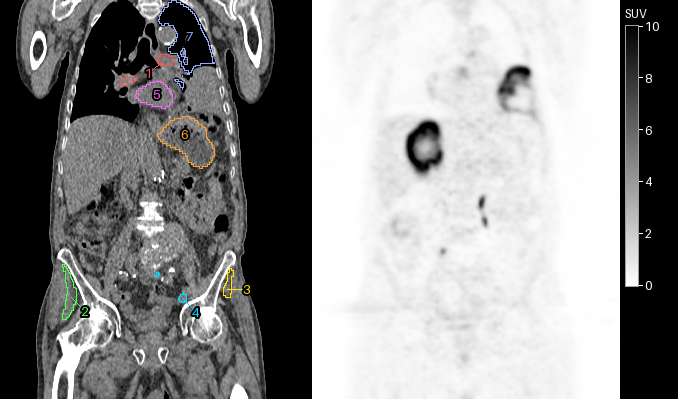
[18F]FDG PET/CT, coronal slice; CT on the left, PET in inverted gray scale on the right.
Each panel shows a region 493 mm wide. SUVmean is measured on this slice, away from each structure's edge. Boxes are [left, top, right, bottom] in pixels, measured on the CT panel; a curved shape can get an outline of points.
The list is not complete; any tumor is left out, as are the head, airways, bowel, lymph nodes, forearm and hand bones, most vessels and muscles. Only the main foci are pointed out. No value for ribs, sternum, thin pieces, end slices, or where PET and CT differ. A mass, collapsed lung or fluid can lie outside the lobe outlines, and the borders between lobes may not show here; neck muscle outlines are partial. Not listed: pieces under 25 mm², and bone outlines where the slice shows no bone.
The plane lies in the middle of the trunk.
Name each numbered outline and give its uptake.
1: pulmonary artery, SUVmean about 1.1
2: right gluteus minimus, SUVmean about 0.6
3: left gluteus minimus
4: left iliac or femoral vein
5: left atrium, SUVmean about 1.0
6: stomach, SUVmean about 0.9
7: left upper lobe, SUVmean about 0.3
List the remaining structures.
Urinary bladder: [136, 313, 167, 331]; peak SUV 2.1 in this picture
Liver: [62, 116, 123, 213] and outline 121,120 133,129 135,154 131,154 128,147 127,139 129,131 126,124; SUVmean about 1.1
Right lower lobe: [70, 99, 137, 121]; SUVmean about 0.3
Right middle lobe: [73, 79, 123, 108]; SUVmean about 0.2
Right upper lobe: [77, 0, 143, 81]; SUVmean about 0.2
Pancreas: [175, 159, 188, 173]; SUVmean about 1.4
Aorta: [138, 129, 163, 181] and [157, 28, 175, 42]; SUVmean about 1.1
Left iliac artery: [148, 262, 159, 276] and [161, 268, 173, 282]
Left external iliac artery: [182, 287, 187, 293]
Right iliac artery: [119, 272, 127, 278]
Right external iliac artery: [110, 285, 116, 293]
Right iliac vein: [126, 255, 136, 269]; SUVmean about 0.9
Right external iliac vein: [112, 292, 119, 302]
Inferior vena cava: [123, 154, 139, 190]; SUVmean about 1.1
Portal and splenic vein: [173, 159, 176, 162]
Right gluteus medius: [48, 273, 64, 316]; SUVmean about 0.6
Left iliopsoas: [182, 247, 220, 297] and [217, 332, 228, 362]; SUVmean about 0.4
Right iliopsoas: outline 124,227 128,227 125,256 116,278 108,288 108,297 105,299 98,295 95,288 89,284 79,271 79,268 83,272 92,275 98,281 102,281 109,251 and [79, 362, 80, 366]; SUVmean about 0.4
Left ilium and acetabulum: outline 226,251 233,253 234,261 233,265 226,270 219,285 214,310 212,312 204,312 193,321 188,321 184,334 180,327 179,317 182,307 185,303 198,298 206,291 213,275 220,267; SUVmean about 0.8
Left inferior pubic (ischiopubic) ramus: [157, 345, 167, 362]; SUVmean about 0.7
Right ilium and acetabulum: outline 62,247 70,251 73,263 95,293 114,305 120,320 119,336 116,334 115,326 107,323 105,319 84,316 82,312 83,300 79,287 74,282 74,277 65,262 57,258; SUVmean about 0.8
Right inferior pubic (ischiopubic) ramus: [133, 348, 144, 364]; SUVmean about 0.6
Left femur: [190, 311, 221, 342] and [230, 382, 247, 398]; SUVmean about 0.4
Right femur: [51, 313, 112, 398]; SUVmean about 0.4
Left humerus: [232, 0, 261, 68]; SUVmean about 0.3
Right humerus: [29, 30, 45, 68]; SUVmean about 0.3
Left scapula: [213, 0, 235, 20]; SUVmean about 0.7
Right scapula: [51, 0, 81, 20]; SUVmean about 0.6
Vertebrae (parts of four levels): [138, 0, 161, 6] and [140, 9, 158, 18] and [138, 202, 161, 218] and [137, 225, 162, 233]; SUVmean about 1.4
Right ribs: [91, 15, 99, 25] and [81, 45, 83, 53] and [76, 67, 78, 78] and [71, 86, 75, 95] and [67, 101, 71, 111] and [65, 118, 68, 130] and [62, 137, 66, 149] and [59, 161, 61, 173]
Left ribs: [180, 0, 191, 6] and [199, 19, 206, 31] and [210, 45, 214, 53] and [217, 67, 220, 78] and [220, 86, 223, 96] and [223, 103, 228, 113] and [227, 120, 231, 134] and [231, 144, 234, 154] and [231, 169, 233, 177]
An area of increased uptake lies in the chest, left of the midline, next to the left upper lobe, covering [184, 64, 218, 111]; peak over SUV 10, where the scale ends. A focus of increased uptake lies in the chest, near the midline, at [147, 67, 153, 76]; peak SUV 3.4 in this picture. A focus of increased uptake lies in the chest, left of the midline, next to a left rib, at [216, 111, 222, 115]; peak SUV 3.0 in this picture.
Further areas of uptake in the abdomen or pelvis: [93, 120, 130, 175], [168, 197, 172, 207] and [170, 217, 174, 226]; highest among them: peak over SUV 10, where the scale ends.